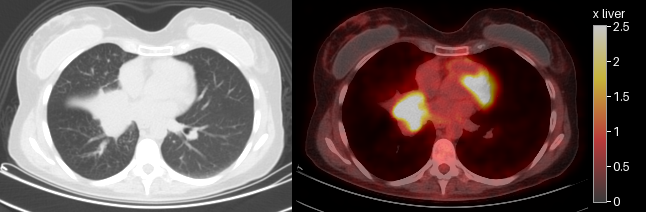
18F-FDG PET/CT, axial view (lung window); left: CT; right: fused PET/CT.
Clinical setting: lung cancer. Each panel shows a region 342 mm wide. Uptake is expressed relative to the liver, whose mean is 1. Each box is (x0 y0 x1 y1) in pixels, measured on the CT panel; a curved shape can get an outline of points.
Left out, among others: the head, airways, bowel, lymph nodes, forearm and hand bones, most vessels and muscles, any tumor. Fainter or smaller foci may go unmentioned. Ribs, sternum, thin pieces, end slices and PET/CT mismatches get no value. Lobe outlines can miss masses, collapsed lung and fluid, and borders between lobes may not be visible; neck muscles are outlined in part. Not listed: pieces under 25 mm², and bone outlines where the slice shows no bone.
Thoracic level.
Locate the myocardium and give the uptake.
At (173 86 182 95); peak above 2.5 times the liver's mean, the top of the scale.
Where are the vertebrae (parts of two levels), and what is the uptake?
At (126 139 171 180) and (143 180 150 193); mean uptake 0.9 times the liver's.
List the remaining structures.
Sternum: (136 45 174 55)
Left lower lobe: (160 111 253 178); mean uptake 0.2 times the liver's
Right scapula: (30 138 53 163)
Left ribs: (221 51 238 65) and (250 80 258 98) and (253 112 259 131) and (234 144 250 167) and outline 161,161 175,173 189,179 205,180 214,177 217,177 217,179 207,184 188,183 171,175 161,166
Left scapula: (254 134 267 149)
Right ventricle: (152 60 187 85); mean uptake 1.2 times the liver's
Left atrium: (131 98 175 122); mean uptake 0.8 times the liver's
Right atrium: (120 65 142 95); mean uptake 0.7 times the liver's
Right upper lobe: (48 43 135 105); mean uptake 0.2 times the liver's
Right deep back muscles: (118 178 142 192); mean uptake 0.3 times the liver's
Left upper lobe: (174 47 253 124); mean uptake 0.2 times the liver's
Left deep back muscles: (151 179 183 193); mean uptake 0.4 times the liver's
Right middle lobe: outline 117,69 118,86 120,87 106,91 100,87 95,95 81,99 99,86 100,76 111,74
Right lower lobe: (46 105 139 179); mean uptake 0.2 times the liver's
Aorta: (144 79 164 97) and (150 122 166 138); mean uptake 0.7 times the liver's
Right ribs: (59 51 81 70) and (43 85 50 104) and (43 122 51 146) and (57 159 75 178) and outline 134,160 135,165 121,179 100,185 94,183 119,174
There is a focus of increased uptake in the chest, right of the midline, next to the right lower lobe (peak above 2.5 times the liver's mean, the top of the scale), at (96 93 127 131).